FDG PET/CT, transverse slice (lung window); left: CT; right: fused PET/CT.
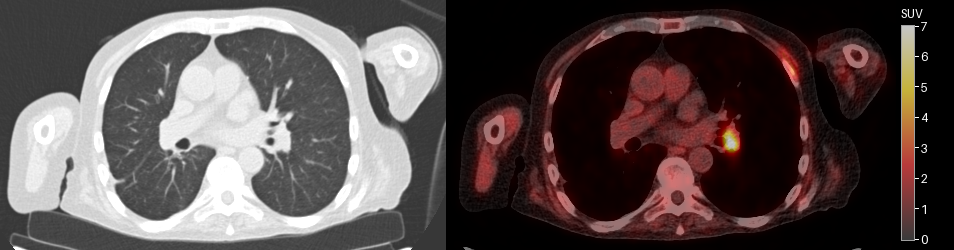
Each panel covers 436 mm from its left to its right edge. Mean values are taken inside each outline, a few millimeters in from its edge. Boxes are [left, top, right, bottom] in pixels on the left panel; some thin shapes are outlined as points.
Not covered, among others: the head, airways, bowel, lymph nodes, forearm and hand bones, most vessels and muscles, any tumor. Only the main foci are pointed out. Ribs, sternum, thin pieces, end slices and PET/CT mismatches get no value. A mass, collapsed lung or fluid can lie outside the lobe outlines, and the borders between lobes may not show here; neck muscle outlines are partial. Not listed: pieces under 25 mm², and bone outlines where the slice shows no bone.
Thoracic level.
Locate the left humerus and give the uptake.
At [393, 44, 417, 67]; SUVmean about 1.1.
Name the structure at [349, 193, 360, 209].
Left scapula.
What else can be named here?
Aorta: [180, 64, 213, 99] and [238, 147, 264, 172]; SUVmean about 1.3
Right deep back muscles: [189, 215, 225, 231]; SUVmean about 1.0
Left deep back muscles: [234, 215, 268, 229]; SUVmean about 0.9
Vertebrae (parts of two levels): [209, 158, 240, 172] and outline 238,172 242,175 240,197 262,212 260,219 244,211 230,214 215,211 204,219 195,220 195,212 214,199 209,173 222,180 236,178 and [228, 224, 233, 234]; SUVmean about 1.4
Right ribs: [135, 25, 169, 49] and [100, 78, 110, 103] and [95, 133, 102, 151] and [98, 166, 108, 185] and outline 207,187 210,191 209,199 189,211 170,228 148,231 141,226 149,221 165,221 177,217 189,209 and [108, 192, 127, 216]
Right upper lobe: [101, 32, 210, 182]; SUVmean about 0.3
Sternum: [202, 19, 237, 32]
Left lower lobe: [251, 120, 350, 216]; SUVmean about 0.3
Left ribs: [269, 20, 296, 32] and [332, 61, 348, 86] and [349, 118, 357, 140] and [348, 155, 357, 174] and [334, 184, 350, 208] and [244, 187, 253, 198] and [286, 217, 317, 226]
Right humerus: [34, 115, 54, 144]; SUVmean about 1.1
Pulmonary artery: [215, 64, 240, 100] and [165, 107, 208, 142] and [280, 130, 288, 145]; SUVmean about 1.4
Left upper lobe: [214, 27, 348, 131]; SUVmean about 0.3
Right lower lobe: [115, 144, 214, 219]; SUVmean about 0.3
There is a focus of increased uptake in the chest, left of the midline, next to the left lower lobe and the pulmonary artery (peak over SUV 7, where the scale ends), at [272, 131, 287, 152].